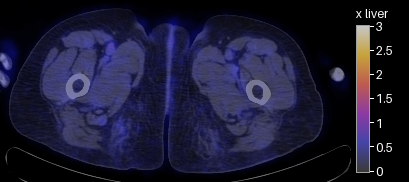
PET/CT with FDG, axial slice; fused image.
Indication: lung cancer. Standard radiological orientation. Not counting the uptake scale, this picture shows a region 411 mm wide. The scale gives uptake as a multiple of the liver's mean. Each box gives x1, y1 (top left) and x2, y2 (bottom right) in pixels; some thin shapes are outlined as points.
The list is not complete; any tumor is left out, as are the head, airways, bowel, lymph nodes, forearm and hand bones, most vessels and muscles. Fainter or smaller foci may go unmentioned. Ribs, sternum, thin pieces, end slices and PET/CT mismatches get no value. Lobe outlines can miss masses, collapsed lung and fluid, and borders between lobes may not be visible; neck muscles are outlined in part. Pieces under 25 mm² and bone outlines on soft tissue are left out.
Upper thighs.
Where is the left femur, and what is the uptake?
At x1=246 y1=79 x2=270 y2=104; mean uptake 0.2 times the liver's.
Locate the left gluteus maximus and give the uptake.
At x1=239 y1=115 x2=275 y2=149; mean uptake 0.2 times the liver's.
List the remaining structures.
Right femur: x1=66 y1=73 x2=89 y2=98; mean uptake 0.3 times the liver's
Right gluteus maximus: x1=58 y1=109 x2=98 y2=146; mean uptake 0.2 times the liver's